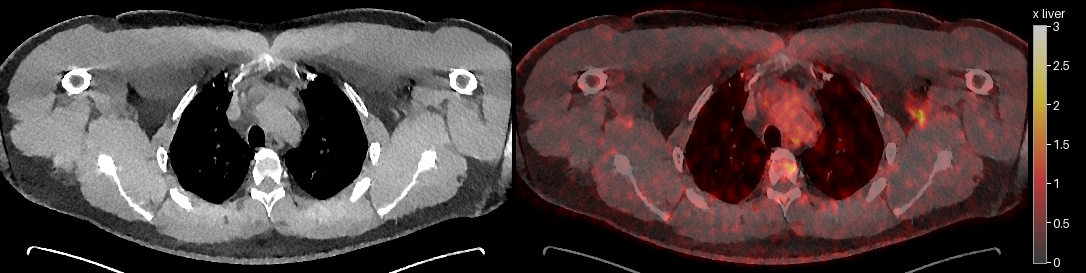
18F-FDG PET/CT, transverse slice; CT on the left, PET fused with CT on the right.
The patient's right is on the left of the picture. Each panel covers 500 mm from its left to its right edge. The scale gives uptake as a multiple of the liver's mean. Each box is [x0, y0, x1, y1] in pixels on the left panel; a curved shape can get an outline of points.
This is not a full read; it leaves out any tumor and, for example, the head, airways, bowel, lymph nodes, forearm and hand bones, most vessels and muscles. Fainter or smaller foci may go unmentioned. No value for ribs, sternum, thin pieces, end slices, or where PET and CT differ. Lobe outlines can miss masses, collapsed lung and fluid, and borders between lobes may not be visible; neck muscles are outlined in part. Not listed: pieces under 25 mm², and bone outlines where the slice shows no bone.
The slice passes through the chest.
Anatomy and uptake:
Left upper lobe: [285, 74, 367, 199]; mean uptake 0.3 times the liver's
Right upper lobe: [169, 82, 254, 204]; mean uptake 0.3 times the liver's
Aorta: [256, 100, 300, 142]; mean uptake 1.0 times the liver's
Left deep back muscles: [274, 200, 305, 226]; mean uptake 0.3 times the liver's
Right deep back muscles: [232, 201, 265, 226]; mean uptake 0.4 times the liver's
Left humerus: [450, 68, 476, 93]; mean uptake 0.4 times the liver's
Right humerus: [61, 68, 89, 93]; mean uptake 0.4 times the liver's
Left scapula: outline 427,151 435,152 435,162 432,167 418,175 407,193 387,213 379,214 379,209 392,205 404,193
Right scapula: outline 100,155 108,155 111,158 115,176 123,193 133,205 148,212 149,219 130,207 112,178 101,173 98,167; mean uptake 0.3 times the liver's
Sternum: [239, 53, 293, 79]
Vertebra: [253, 152, 281, 184] and outline 279,189 283,189 284,194 275,201 269,216 269,212 261,201 252,197 252,191 269,195; mean uptake 1.1 times the liver's
Right ribs: [174, 83, 197, 117] and [157, 146, 166, 169] and [169, 187, 188, 208]
Left ribs: [345, 83, 367, 114] and [371, 141, 379, 162] and [352, 177, 370, 199]
A focus of increased uptake lies at the level of the chest, 13 cm left of the midline, at [396, 109, 408, 125]; peak uptake 2.1 times the liver's mean.